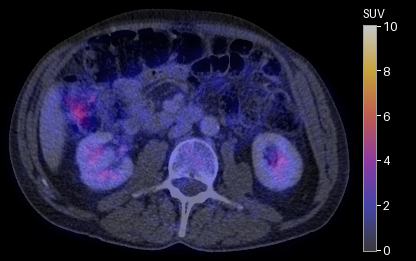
18F-FDG PET/CT, axial slice; fused image.
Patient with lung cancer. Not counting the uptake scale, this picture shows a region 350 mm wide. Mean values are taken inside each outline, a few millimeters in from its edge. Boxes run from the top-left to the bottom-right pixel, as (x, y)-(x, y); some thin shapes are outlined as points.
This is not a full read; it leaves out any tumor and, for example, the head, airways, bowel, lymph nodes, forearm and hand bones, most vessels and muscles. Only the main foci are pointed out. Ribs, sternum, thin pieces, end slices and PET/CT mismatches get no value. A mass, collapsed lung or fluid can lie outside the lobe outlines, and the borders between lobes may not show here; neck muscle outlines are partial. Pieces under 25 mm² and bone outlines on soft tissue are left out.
The slice passes through the abdomen.
Outlined structures:
- Left kidney: (252, 133)-(302, 189); SUVmean 1.9
- Right kidney: (75, 131)-(133, 189); SUVmean 2.4
- Liver: (40, 85)-(65, 169)
- Aorta: (200, 116)-(219, 135); SUVmean 1.5
- Inferior vena cava: (168, 125)-(191, 136)
- Left deep back muscles: (191, 205)-(263, 242); SUVmean 0.4
- Right deep back muscles: (107, 197)-(177, 239); SUVmean 0.4
- Left psoas: (221, 145)-(251, 196); SUVmean 0.4
- Right psoas: (132, 140)-(165, 184); SUVmean 0.6
- Vertebra: outline (191, 139) (203, 140) (213, 149) (217, 170) (211, 190) (230, 202) (211, 196) (194, 202) (181, 236) (178, 233) (183, 213) (181, 200) (172, 196) (168, 187) (152, 188) (168, 180) (186, 197) (209, 189) (208, 183) (200, 179) (188, 176) (171, 178) (169, 173) (169, 159) (175, 146); SUVmean 2.0
There is increased uptake outside the named organs at (74, 106)-(83, 117) (peak SUV 4.5 in this picture).